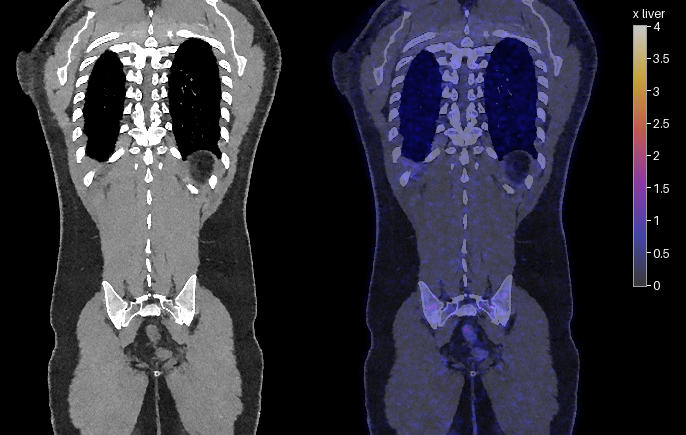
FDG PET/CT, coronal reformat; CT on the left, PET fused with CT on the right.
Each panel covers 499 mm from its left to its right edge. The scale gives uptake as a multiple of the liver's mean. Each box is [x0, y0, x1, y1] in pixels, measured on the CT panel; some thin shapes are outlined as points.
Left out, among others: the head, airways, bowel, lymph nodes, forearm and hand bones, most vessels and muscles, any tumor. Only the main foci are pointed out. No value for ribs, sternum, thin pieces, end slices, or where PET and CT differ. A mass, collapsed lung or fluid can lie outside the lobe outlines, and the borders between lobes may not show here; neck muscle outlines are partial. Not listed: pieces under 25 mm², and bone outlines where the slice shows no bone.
The plane lies in the back part of the trunk.
| Structure | Location | Uptake |
|---|---|---|
| left lower lobe | [168, 44, 220, 155] | mean uptake 0.4 times the liver's |
| right lower lobe | [82, 51, 125, 155] | mean uptake 0.5 times the liver's |
| left upper lobe | outline 192,36 207,41 214,56 201,46 192,43 183,43 | - |
| left deep back muscles | [152, 155, 196, 295] and [154, 9, 174, 44] | mean uptake 0.2 times the liver's |
| right deep back muscles | [89, 155, 146, 299] and [127, 11, 147, 44] and [124, 139, 130, 146] | mean uptake 0.2 times the liver's |
| left gluteus maximus | [168, 291, 235, 434] | mean uptake 0.2 times the liver's |
| right gluteus maximus | [72, 294, 144, 434] | mean uptake 0.2 times the liver's |
| left ilium | [175, 274, 195, 324] | mean uptake 0.6 times the liver's |
| right ilium | [102, 280, 126, 328] | mean uptake 0.7 times the liver's |
| sacrum and coccyx | outline 147,292 146,298 141,300 142,307 149,304 160,307 160,299 154,294 163,295 165,299 171,300 173,306 179,307 181,324 175,320 175,317 168,309 161,306 158,314 142,315 135,313 125,325 122,325 123,311 128,308 130,302 141,295 146,295 and [154, 371, 157, 374] | mean uptake 0.6 times the liver's |
| left scapula | outline 208,0 216,0 217,9 228,19 232,27 235,53 242,55 245,59 242,73 240,74 238,73 238,60 232,46 229,24 | - |
| right scapula | outline 88,11 91,11 92,14 87,20 86,26 78,32 77,39 70,47 69,60 65,67 65,80 61,83 57,69 68,60 69,46 74,36 85,24 | mean uptake 0.5 times the liver's |
| vertebrae (parts of 16 levels) | [149, 10, 151, 15] and [147, 24, 151, 31] and [168, 30, 171, 35] and [144, 36, 156, 44] and [128, 41, 168, 59] and [131, 57, 144, 66] and [151, 57, 162, 68] and [135, 70, 141, 81] and [152, 72, 157, 83] and [135, 89, 140, 99] and [152, 89, 159, 99] and [131, 102, 142, 125] and [149, 102, 160, 125] and [128, 124, 165, 144] and [157, 145, 165, 151] and [129, 146, 139, 151] and [144, 149, 151, 163] and [159, 162, 162, 166] and [145, 167, 151, 180] and [147, 190, 150, 201] and [147, 214, 150, 226] and [145, 239, 148, 251] and [146, 257, 150, 269] and [147, 274, 150, 284] | mean uptake 0.6 times the liver's |
| right ribs | outline 110,32 116,32 116,38 106,41 103,40 87,51 89,45 93,41 99,37 109,34 and [110, 44, 126, 51] and [80, 56, 95, 69] and [121, 56, 131, 64] and [127, 71, 134, 80] and [76, 75, 87, 85] and [126, 87, 133, 96] and [74, 92, 83, 103] and [124, 104, 131, 113] and [73, 109, 81, 120] and [120, 124, 127, 131] and [73, 127, 81, 140] and [77, 147, 83, 161] and [108, 149, 122, 161] and [84, 171, 92, 185] | - |
| left ribs | outline 184,29 190,31 191,34 208,37 209,39 218,41 222,46 223,51 217,46 210,44 201,36 182,36 177,34 179,30 and [169, 46, 177, 51] and [219, 60, 229, 70] and [163, 60, 170, 68] and [159, 74, 166, 83] and [222, 76, 231, 86] and [160, 87, 166, 96] and [222, 92, 229, 104] and [161, 104, 167, 113] and [221, 109, 228, 120] and [165, 122, 170, 129] and [220, 127, 227, 141] and [171, 147, 180, 158] and [221, 152, 228, 168] and [209, 175, 215, 188] and [188, 185, 196, 193] | - |